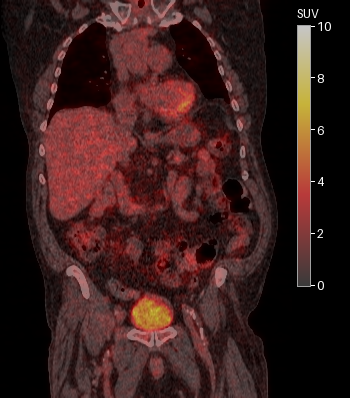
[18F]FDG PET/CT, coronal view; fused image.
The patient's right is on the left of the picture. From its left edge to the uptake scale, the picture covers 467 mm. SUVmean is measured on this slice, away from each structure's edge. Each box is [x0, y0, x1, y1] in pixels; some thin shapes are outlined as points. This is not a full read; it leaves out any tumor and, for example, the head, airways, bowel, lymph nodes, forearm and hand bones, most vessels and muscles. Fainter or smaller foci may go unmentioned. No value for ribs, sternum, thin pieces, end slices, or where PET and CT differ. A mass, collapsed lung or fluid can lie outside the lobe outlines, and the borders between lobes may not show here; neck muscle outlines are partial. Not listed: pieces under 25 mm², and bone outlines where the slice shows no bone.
The plane lies in the middle of the trunk.
| Structure | Location | Uptake |
|---|---|---|
| urinary bladder | [131, 297, 172, 329] | peak SUV 7.1 in this picture |
| liver | [44, 107, 116, 219] and [129, 137, 135, 151] | SUVmean 2.4 |
| left lower lobe | [214, 98, 228, 102] | - |
| right lower lobe | [49, 86, 108, 117] | SUVmean 0.5 |
| right middle lobe | [58, 71, 110, 98] | SUVmean 0.6 |
| left upper lobe | [170, 21, 227, 98] | SUVmean 0.5 |
| right upper lobe | [61, 24, 108, 72] | SUVmean 0.5 |
| pancreas | [170, 150, 187, 164] | SUVmean 2.1 |
| stomach | [155, 124, 200, 145] | SUVmean 1.6 |
| myocardium | outline 167,79 183,79 190,83 194,90 193,106 176,121 164,121 156,115 156,111 158,113 175,113 185,102 183,88 179,85 166,85 164,83 | SUVmean 2.9 |
| left atrium | [137, 84, 160, 108] | SUVmean 1.9 |
| right atrium | [115, 88, 134, 112] | SUVmean 1.8 |
| left ventricle | [156, 84, 184, 112] | SUVmean 2.5 |
| aorta | [125, 32, 147, 74] | SUVmean 1.8 |
| left external iliac or femoral artery | outline 182,304 188,304 193,308 193,311 199,319 199,326 194,317 187,311 182,309 | - |
| left femoral artery | [200, 329, 205, 341] | - |
| right external iliac or femoral artery | [114, 304, 120, 313] | - |
| left external iliac or femoral vein | outline 182,310 187,312 193,321 193,328 198,338 197,341 192,339 192,334 184,322 | SUVmean 1.4 |
| right external iliac or femoral vein | [117, 310, 125, 324] | - |
| inferior vena cava | [114, 107, 135, 166] | SUVmean 1.7 |
| portal and splenic vein | [166, 154, 171, 159] | - |
| pulmonary artery | [145, 45, 170, 70] | SUVmean 1.7 |
| right gluteus medius | [60, 289, 71, 316] | - |
| right gluteus minimus | [70, 280, 83, 313] | SUVmean 0.8 |
| left iliopsoas | [200, 270, 222, 331] | SUVmean 0.8 |
| right iliopsoas | [84, 282, 111, 356] | SUVmean 0.9 |
| left pubic bone | [155, 327, 176, 346] | SUVmean 1.8 |
| left ilium | [215, 267, 226, 286] | SUVmean 1.7 |
| right pubic bone | [126, 329, 152, 346] | SUVmean 2.0 |
| right ilium | [67, 265, 88, 297] | SUVmean 1.5 |
| left clavicle | [151, 0, 174, 18] | SUVmean 1.0 |
| right clavicle | [110, 2, 130, 23] | SUVmean 0.9 |
| sternum | [147, 17, 150, 22] and [133, 19, 136, 23] | - |
| right ribs | [96, 13, 109, 25] and [79, 24, 85, 33] and [63, 38, 70, 46] and [58, 51, 64, 59] and [54, 68, 60, 76] and [51, 84, 56, 93] and [47, 99, 52, 110] and [40, 120, 46, 130] and [39, 145, 43, 155] and [39, 173, 44, 183] | - |
| left ribs | [173, 13, 181, 22] and [192, 21, 200, 29] and [208, 38, 213, 46] and [214, 51, 220, 59] and [218, 66, 223, 74] and [225, 81, 230, 91] and [231, 99, 238, 110] and [237, 120, 242, 130] and [241, 146, 244, 157] and [241, 171, 247, 179] | - |